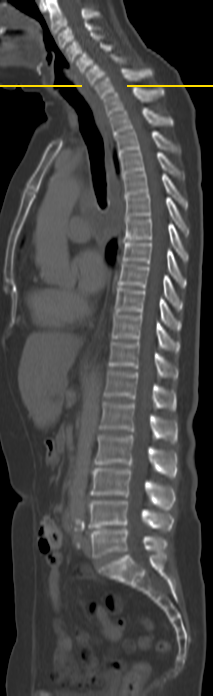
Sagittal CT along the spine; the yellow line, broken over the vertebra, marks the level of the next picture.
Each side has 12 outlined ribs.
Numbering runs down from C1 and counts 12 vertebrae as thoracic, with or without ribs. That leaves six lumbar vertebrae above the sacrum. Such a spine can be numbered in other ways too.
Level: C7.
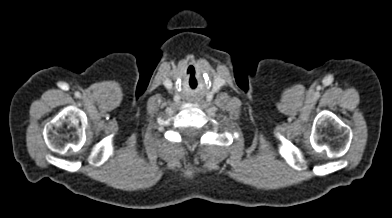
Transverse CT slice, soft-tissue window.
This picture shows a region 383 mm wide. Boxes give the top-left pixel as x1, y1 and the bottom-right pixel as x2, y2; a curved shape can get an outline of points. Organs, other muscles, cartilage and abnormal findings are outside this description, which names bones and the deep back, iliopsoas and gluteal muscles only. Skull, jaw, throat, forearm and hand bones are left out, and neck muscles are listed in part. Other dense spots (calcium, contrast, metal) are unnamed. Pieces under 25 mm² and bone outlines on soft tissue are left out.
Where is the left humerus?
At x1=310 y1=110 x2=351 y2=157.
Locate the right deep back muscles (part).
At x1=154 y1=143 x2=184 y2=167.
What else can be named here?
Left clavicle: x1=276 y1=134 x2=302 y2=168
Right clavicle: x1=90 y1=135 x2=114 y2=164
Right scapula: x1=48 y1=156 x2=80 y2=171
Left deep back muscles (part): x1=197 y1=145 x2=224 y2=168
Left scapula: x1=314 y1=161 x2=344 y2=175
C7 vertebra: x1=172 y1=108 x2=216 y2=127 and x1=165 y1=131 x2=179 y2=141 and x1=157 y1=118 x2=168 y2=124
Part of T1: x1=202 y1=132 x2=231 y2=145
Right humerus: x1=43 y1=106 x2=86 y2=154